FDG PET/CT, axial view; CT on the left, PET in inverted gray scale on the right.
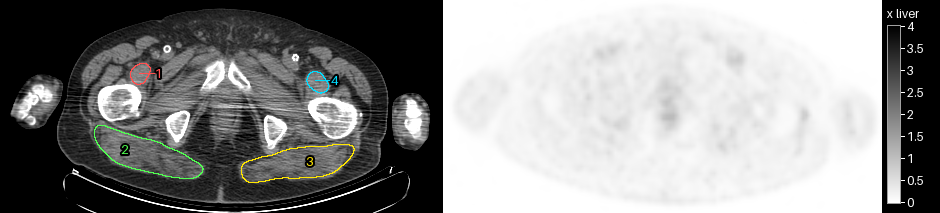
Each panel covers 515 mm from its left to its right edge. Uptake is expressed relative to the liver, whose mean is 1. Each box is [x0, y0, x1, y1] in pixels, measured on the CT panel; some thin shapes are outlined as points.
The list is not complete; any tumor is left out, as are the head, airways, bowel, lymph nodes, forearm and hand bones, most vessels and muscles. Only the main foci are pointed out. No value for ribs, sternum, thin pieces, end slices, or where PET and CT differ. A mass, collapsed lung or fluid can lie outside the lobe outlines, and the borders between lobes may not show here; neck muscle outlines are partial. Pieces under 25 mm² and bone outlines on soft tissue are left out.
Pelvis.
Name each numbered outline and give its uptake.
1: right iliopsoas, mean uptake 0.3 times the liver's
2: right gluteus maximus, mean uptake 0.2 times the liver's
3: left gluteus maximus, mean uptake 0.2 times the liver's
4: left iliopsoas, mean uptake 0.2 times the liver's
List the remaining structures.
Left ischium: [264, 115, 286, 148]; mean uptake 0.4 times the liver's
Left pubic bone: [228, 61, 250, 91]; mean uptake 0.4 times the liver's
Right ischium: [166, 111, 188, 141]; mean uptake 0.5 times the liver's
Right pubic bone: [201, 60, 224, 91]; mean uptake 0.3 times the liver's
Left femur: [307, 96, 359, 138]; mean uptake 0.2 times the liver's
Right femur: [97, 83, 141, 121]; mean uptake 0.2 times the liver's